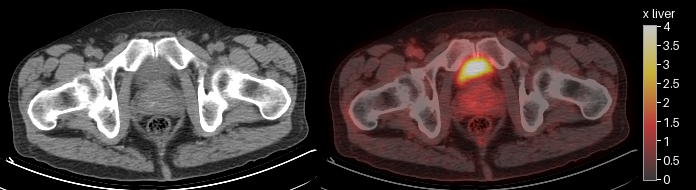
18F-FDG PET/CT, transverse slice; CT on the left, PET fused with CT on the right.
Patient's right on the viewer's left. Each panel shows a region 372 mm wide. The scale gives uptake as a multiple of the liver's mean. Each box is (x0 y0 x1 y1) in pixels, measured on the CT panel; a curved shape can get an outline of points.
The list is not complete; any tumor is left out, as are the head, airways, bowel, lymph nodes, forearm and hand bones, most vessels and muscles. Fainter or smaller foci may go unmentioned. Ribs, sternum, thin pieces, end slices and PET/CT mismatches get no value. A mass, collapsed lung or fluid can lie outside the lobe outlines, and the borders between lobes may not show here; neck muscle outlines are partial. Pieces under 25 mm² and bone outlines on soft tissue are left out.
The slice passes through the pelvis.
Structures:
Urinary bladder: (137 59 172 82); peak above 4 times the liver's mean, the top of the scale
Left femoral artery: (216 42 224 50)
Right femoral artery: (85 46 93 55)
Left femoral vein: (206 43 215 51)
Right femoral vein: (93 49 102 57)
Left gluteus maximus: (175 122 288 166); mean uptake 0.3 times the liver's
Right gluteus maximus: (31 134 148 170); mean uptake 0.3 times the liver's
Left iliopsoas: (229 48 257 72); mean uptake 0.3 times the liver's
Right iliopsoas: (59 53 84 74); mean uptake 0.4 times the liver's
Left acetabulum and ischium: (198 77 227 132); mean uptake 0.2 times the liver's
Left pubic bone: (155 38 192 68); mean uptake 0.5 times the liver's
Right acetabulum, ischium and pubic bone: outline 133,40 149,42 152,53 135,70 116,70 112,88 117,103 118,131 113,137 108,137 88,115 93,108 112,96 108,79 95,74 94,70 111,61; mean uptake 0.4 times the liver's
Left femur: (212 67 290 119); mean uptake 0.1 times the liver's
Right femur: (28 72 105 129); mean uptake 0.2 times the liver's